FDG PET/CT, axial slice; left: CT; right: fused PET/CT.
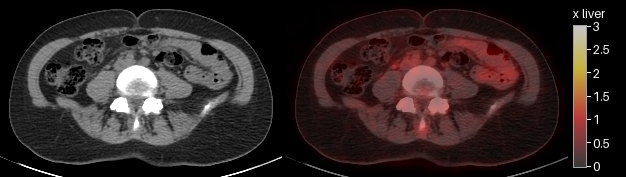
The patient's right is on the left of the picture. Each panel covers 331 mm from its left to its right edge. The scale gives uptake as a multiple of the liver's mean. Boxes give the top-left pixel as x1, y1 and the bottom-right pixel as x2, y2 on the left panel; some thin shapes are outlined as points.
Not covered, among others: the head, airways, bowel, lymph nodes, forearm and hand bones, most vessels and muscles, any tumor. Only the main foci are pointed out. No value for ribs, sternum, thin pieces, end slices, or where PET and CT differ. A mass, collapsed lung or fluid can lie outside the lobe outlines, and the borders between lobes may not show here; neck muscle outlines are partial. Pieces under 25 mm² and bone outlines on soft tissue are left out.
Abdomen.
Anatomy and uptake:
Left common iliac artery: x1=141 y1=57 x2=149 y2=65
Right common iliac artery: x1=126 y1=54 x2=133 y2=60
Left deep back muscles: x1=142 y1=112 x2=195 y2=144; mean uptake 0.3 times the liver's
Right deep back muscles: x1=77 y1=110 x2=131 y2=142; mean uptake 0.3 times the liver's
Left psoas: x1=157 y1=70 x2=189 y2=96; mean uptake 0.3 times the liver's
Right psoas: x1=87 y1=71 x2=114 y2=100; mean uptake 0.3 times the liver's
Left ilium: x1=204 y1=104 x2=210 y2=110
Vertebrae (parts of two levels): x1=117 y1=66 x2=156 y2=94 and x1=110 y1=98 x2=126 y2=109 and x1=143 y1=98 x2=162 y2=109 and x1=116 y1=104 x2=127 y2=111 and x1=145 y1=105 x2=157 y2=112